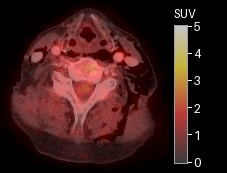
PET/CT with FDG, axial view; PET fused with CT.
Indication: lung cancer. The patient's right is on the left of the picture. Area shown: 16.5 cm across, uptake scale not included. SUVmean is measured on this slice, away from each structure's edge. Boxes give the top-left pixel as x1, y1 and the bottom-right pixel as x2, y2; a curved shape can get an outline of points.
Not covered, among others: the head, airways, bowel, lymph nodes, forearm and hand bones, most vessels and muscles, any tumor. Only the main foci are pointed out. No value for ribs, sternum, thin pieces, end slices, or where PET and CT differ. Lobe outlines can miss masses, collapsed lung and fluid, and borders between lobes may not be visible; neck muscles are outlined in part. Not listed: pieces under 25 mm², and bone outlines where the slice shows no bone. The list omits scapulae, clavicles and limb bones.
The slice passes through the lower neck.
Structures:
- Left deep back muscles (part): x1=86 y1=109 x2=113 y2=133; SUVmean about 1.1
- Right deep back muscles (part): x1=40 y1=97 x2=67 y2=130; SUVmean about 1.1
- Cervical vertebrae (parts of two levels): x1=63 y1=59 x2=102 y2=81 and outline 54,71 70,79 80,102 87,102 96,86 109,77 116,80 116,87 93,103 85,112 82,124 77,122 74,125 73,105 54,90 and x1=69 y1=71 x2=79 y2=79; SUVmean about 1.7